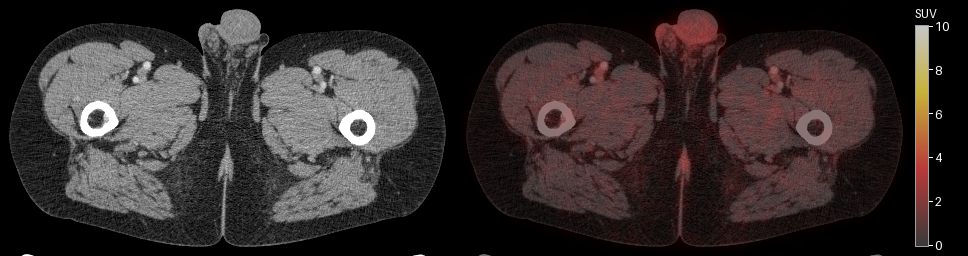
[18F]FDG PET/CT, axial view; CT on the left, PET fused with CT on the right.
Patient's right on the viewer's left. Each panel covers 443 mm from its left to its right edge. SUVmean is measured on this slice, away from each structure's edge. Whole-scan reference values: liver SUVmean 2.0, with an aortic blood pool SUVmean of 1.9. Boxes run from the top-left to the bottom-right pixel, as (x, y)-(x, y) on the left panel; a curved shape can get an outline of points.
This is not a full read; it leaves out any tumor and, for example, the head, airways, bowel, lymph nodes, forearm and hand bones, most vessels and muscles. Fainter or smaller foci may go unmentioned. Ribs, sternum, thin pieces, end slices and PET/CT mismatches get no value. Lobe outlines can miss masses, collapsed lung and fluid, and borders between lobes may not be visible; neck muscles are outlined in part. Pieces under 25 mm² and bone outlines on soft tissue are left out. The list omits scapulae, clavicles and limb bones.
Upper thighs.
Left gluteus maximus, (279, 156)-(374, 219), SUVmean 0.7. Right gluteus maximus, (74, 152)-(167, 214), SUVmean 0.6.